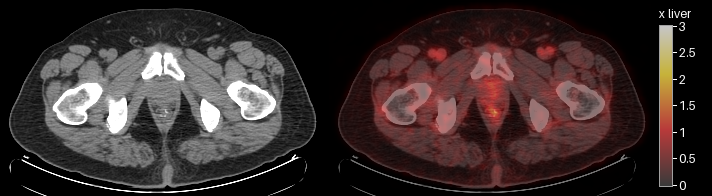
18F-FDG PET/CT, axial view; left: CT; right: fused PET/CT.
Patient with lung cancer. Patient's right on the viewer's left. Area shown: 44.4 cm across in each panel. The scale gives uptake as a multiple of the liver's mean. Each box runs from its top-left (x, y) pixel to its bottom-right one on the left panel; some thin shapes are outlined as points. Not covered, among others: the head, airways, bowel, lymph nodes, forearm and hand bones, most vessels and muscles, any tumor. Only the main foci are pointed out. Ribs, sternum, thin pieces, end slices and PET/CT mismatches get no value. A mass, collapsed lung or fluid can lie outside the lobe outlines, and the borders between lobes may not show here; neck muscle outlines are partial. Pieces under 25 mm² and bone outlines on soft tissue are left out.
Pelvis.
The left femoral artery is at (218, 47) to (223, 54). The right femoral artery is at (99, 49) to (106, 56). Left femoral vein at (208, 48) to (216, 57). Right femoral vein: (107, 49) to (116, 58). The left gluteus maximus is at (180, 118) to (279, 163), mean uptake 0.3 times the liver's. The right gluteus maximus is at (52, 124) to (150, 166), mean uptake 0.3 times the liver's. The left iliopsoas is at (226, 59) to (246, 77), mean uptake 0.2 times the liver's. Right iliopsoas, (79, 60) to (99, 77), mean uptake 0.3 times the liver's. Left ischium, (200, 100) to (219, 131), mean uptake 0.4 times the liver's. Left pubic bone (164, 52) to (183, 80): mean uptake 0.5 times the liver's. The right ischium is at (107, 98) to (126, 132), mean uptake 0.5 times the liver's. Right hip bone (141, 52) to (161, 78): mean uptake 0.5 times the liver's. The left femur is at (227, 81) to (275, 119), mean uptake 0.2 times the liver's. Right femur, (53, 82) to (102, 124), mean uptake 0.3 times the liver's.